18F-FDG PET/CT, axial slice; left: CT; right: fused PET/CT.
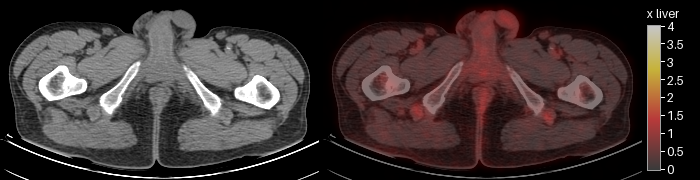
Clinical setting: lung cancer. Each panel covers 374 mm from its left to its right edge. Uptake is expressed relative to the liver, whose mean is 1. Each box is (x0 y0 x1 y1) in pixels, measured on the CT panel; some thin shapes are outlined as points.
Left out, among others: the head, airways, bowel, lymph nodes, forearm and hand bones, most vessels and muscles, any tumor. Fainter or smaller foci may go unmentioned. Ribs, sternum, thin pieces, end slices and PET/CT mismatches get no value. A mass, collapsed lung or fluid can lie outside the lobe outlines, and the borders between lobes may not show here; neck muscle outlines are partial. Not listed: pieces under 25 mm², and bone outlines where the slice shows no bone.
The slice passes through the pelvis.
Structures:
Left gluteus maximus: (180 119 276 150); about 0.3 x liver
Right gluteus maximus: (41 110 133 147); about 0.4 x liver
Left ischiopubic ramus and ischium: outline 183,66 220,99 220,107 215,114 205,106 185,75; about 0.3 x liver
Right ischiopubic ramus and ischium: outline 136,62 139,63 138,70 120,95 120,101 111,113 106,112 100,104 101,96 113,88; about 0.4 x liver
Left femur: (235 75 279 108); about 0.4 x liver
Right femur: (38 65 85 100); about 0.4 x liver